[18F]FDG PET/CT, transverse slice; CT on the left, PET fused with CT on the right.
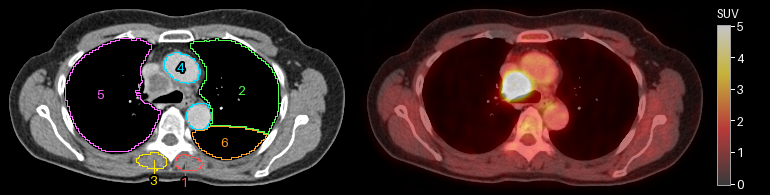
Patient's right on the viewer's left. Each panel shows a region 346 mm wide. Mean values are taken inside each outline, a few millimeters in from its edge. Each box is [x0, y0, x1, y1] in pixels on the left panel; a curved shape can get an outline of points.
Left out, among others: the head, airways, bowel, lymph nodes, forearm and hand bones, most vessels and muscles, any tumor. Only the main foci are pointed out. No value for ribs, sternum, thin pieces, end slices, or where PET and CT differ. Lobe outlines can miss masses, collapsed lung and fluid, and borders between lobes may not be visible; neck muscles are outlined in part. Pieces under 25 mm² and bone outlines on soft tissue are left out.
Chest.
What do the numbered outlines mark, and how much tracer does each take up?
1: left deep back muscles, SUVmean about 1.0
2: left upper lobe, SUVmean about 0.5
3: right deep back muscles, SUVmean about 1.2
4: aorta, SUVmean about 2.1
5: right upper lobe, SUVmean about 0.5
6: left lower lobe, SUVmean about 0.5
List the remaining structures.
Left scapula: outline 299,115 305,115 307,121 296,127 291,144 269,165 267,173 257,176 256,173 264,169 288,145 295,119
Right scapula: [37, 105, 82, 159]
Sternum: [159, 30, 193, 41]
Vertebra: [144, 107, 195, 159]; SUVmean about 2.5
Right ribs: [116, 32, 132, 37] and [69, 52, 81, 66] and [58, 75, 64, 94] and [62, 107, 74, 134]
Left ribs: [224, 34, 254, 49] and [272, 64, 283, 85] and [279, 97, 286, 120] and [185, 130, 190, 139] and [258, 130, 275, 153]
There is a focus of increased uptake in the chest, near the midline, next to the right upper lobe and the aorta (peak over SUV 5, where the scale ends), at [143, 71, 175, 100].